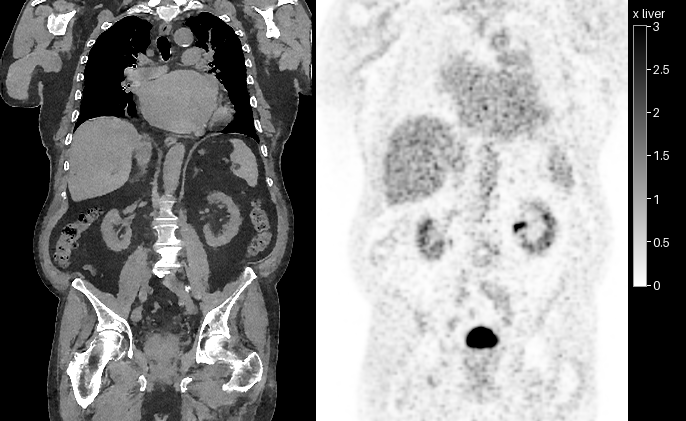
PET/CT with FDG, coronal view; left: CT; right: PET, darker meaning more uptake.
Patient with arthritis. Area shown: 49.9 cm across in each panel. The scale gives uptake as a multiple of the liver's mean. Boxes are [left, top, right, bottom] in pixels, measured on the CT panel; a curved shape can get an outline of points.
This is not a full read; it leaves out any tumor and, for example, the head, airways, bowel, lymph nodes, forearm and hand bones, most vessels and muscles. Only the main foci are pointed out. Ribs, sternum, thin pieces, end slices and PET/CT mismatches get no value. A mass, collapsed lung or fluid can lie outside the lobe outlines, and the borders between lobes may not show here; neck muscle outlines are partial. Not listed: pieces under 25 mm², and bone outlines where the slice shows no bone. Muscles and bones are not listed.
The plane lies in the middle of the trunk.
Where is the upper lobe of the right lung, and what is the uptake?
At [84, 15, 150, 81]; about 0.2 x liver.
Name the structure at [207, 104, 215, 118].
Left ventricle.
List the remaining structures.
Middle lobe of the right lung: [83, 77, 131, 96]; about 0.2 x liver
Lower lobe of the left lung: [224, 90, 258, 140]; about 0.2 x liver
Right kidney: [101, 209, 131, 250]
Spleen: [230, 139, 257, 185]; about 0.8 x liver
Liver: [68, 116, 139, 200]; here 1.0 times the whole liver's mean
Pulmonary artery: [132, 66, 165, 79] and [182, 49, 199, 64]; about 0.9 x liver
IVC: [135, 135, 151, 168]; about 0.9 x liver
Lower lobe of the right lung: [74, 94, 134, 128]; about 0.2 x liver
Left iliac vein: outline 171,274 181,282 184,290 189,294 193,302 191,313 188,313 185,309 180,297 164,283 166,277; about 0.6 x liver
Right iliac artery: [139, 287, 146, 301] and [133, 306, 140, 311]
Left iliac artery: [185, 286, 189, 290]
Right iliac vein: [141, 269, 150, 290] and [131, 310, 140, 320]
Left atrium: [143, 72, 213, 130]; about 1.0 x liver
Aorta: [163, 142, 184, 194] and [174, 27, 193, 44]; about 0.8 x liver
Left adrenal: [194, 167, 198, 175]
Stomach with its contents: [199, 150, 202, 153]
Left kidney: [203, 191, 240, 245]
Right adrenal: [138, 169, 144, 174]
Upper lobe of the left lung: [186, 11, 245, 91]; about 0.2 x liver
Heart muscle: [207, 100, 229, 125]; about 1.1 x liver
On PET there is increased uptake at [197, 222, 209, 231], [227, 215, 232, 219] and [230, 242, 232, 244], in or next to the left kidney (brightest of these: peak above the display maximum of 3 x liver). On PET there is increased uptake at [104, 225, 111, 231] and [105, 237, 107, 243], in or next to the right kidney (brightest of these: up to 2.4 x liver).
Further areas of uptake in the abdomen or pelvis: [150, 326, 181, 348]; peak above the display maximum of 3 x liver.